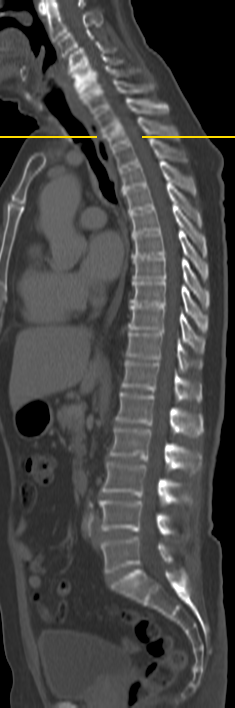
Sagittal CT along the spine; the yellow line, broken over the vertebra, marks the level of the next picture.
The slice is at T2.
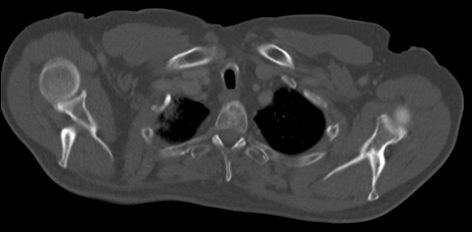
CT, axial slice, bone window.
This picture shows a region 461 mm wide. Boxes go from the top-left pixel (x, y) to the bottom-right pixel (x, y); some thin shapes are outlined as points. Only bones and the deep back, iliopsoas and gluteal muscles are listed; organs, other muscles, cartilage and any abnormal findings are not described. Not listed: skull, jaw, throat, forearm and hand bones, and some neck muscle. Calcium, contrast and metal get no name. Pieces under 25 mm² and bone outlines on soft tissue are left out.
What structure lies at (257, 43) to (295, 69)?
Left clavicle.
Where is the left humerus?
At (388, 105) to (412, 138).
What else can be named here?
Right deep back muscles: (189, 151) to (222, 176)
Left ribs: (284, 76) to (295, 87) and (304, 91) to (325, 107) and (326, 123) to (337, 139) and (245, 131) to (268, 156) and (272, 151) to (282, 159) and (294, 152) to (323, 165)
Right ribs: (152, 94) to (170, 111) and outline (209, 126) (213, 128) (212, 135) (208, 140) (197, 143) (189, 152) (168, 156) (161, 153) (163, 149) (199, 138) and (141, 128) to (153, 142)
T2 vertebra: (215, 101) to (247, 131) and (224, 157) to (231, 181)
Right clavicle: (165, 47) to (216, 70)
Left deep back muscles: (234, 155) to (267, 182)
Right humerus: (39, 57) to (82, 109)
Right scapula: outline (82, 88) (86, 93) (85, 105) (98, 123) (95, 135) (104, 147) (86, 131) (80, 131) (63, 167) (59, 163) (60, 132) (71, 120) (57, 109) (66, 105)
Part of T3: (246, 148) to (265, 164) and (191, 145) to (210, 157) and (232, 138) to (245, 148) and (212, 135) to (222, 145)
Left scapula: outline (385, 113) (401, 131) (401, 139) (384, 149) (385, 166) (376, 182) (377, 197) (368, 200) (372, 174) (365, 161) (330, 174) (357, 156) (358, 145) (372, 134) (378, 118)